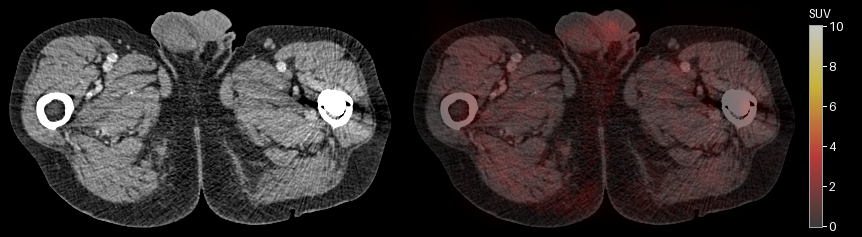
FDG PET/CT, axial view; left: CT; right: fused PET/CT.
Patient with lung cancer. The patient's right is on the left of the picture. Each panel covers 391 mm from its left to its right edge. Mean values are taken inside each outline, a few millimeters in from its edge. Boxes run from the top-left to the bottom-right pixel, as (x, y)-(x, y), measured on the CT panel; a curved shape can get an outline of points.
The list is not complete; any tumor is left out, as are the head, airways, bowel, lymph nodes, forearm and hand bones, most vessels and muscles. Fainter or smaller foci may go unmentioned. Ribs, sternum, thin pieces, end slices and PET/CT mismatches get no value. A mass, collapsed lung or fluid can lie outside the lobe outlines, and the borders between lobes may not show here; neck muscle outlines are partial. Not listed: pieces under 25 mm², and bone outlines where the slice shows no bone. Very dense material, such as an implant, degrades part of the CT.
Upper thighs.
The left gluteus maximus is at (260, 153)-(336, 198), SUVmean 0.6. Right gluteus maximus, (70, 139)-(152, 198), SUVmean 0.8. Left femur, (318, 89)-(352, 127), SUVmean 0.7. The right femur is at (36, 92)-(73, 130), SUVmean 0.8.